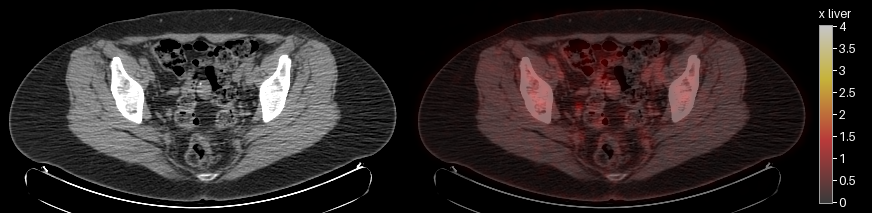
[18F]FDG PET/CT, axial view; left: CT; right: fused PET/CT.
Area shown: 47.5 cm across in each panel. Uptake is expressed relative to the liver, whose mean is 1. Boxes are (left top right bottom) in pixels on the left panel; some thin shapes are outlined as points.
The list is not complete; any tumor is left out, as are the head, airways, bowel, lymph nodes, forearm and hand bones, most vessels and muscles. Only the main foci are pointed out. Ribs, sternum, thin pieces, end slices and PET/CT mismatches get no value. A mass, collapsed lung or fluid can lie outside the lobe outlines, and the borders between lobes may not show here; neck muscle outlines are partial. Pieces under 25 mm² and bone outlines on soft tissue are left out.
The slice passes through the pelvis.
| Structure | Location | Uptake |
|---|---|---|
| left external iliac artery | (245 63 253 74) | - |
| right external iliac artery | (140 58 148 66) | - |
| left external iliac vein | (244 74 251 85) | - |
| right external iliac vein | (147 69 154 81) | - |
| left gluteus maximus | outline 328,102 336,110 336,119 319,137 244,176 229,175 251,148 | mean uptake 0.2 times the liver's |
| right gluteus maximus | outline 73,105 87,118 151,146 180,176 172,178 156,173 86,142 71,127 69,115 | mean uptake 0.3 times the liver's |
| left gluteus medius | (288 49 333 119) | mean uptake 0.3 times the liver's |
| right gluteus medius | (67 59 101 120) | mean uptake 0.3 times the liver's |
| left gluteus minimus | (285 52 310 112) | mean uptake 0.3 times the liver's |
| right gluteus minimus | (91 58 119 115) | mean uptake 0.3 times the liver's |
| left iliopsoas | outline 287,40 292,42 292,47 278,59 272,73 259,83 252,81 249,74 251,69 | mean uptake 0.3 times the liver's |
| right iliopsoas | outline 106,45 113,46 135,59 147,72 146,82 142,85 136,82 118,58 104,51 | mean uptake 0.5 times the liver's |
| left ilium | (260 56 290 121) | mean uptake 0.6 times the liver's |
| right ilium | (111 57 143 122) | mean uptake 0.7 times the liver's |
| coccyx or lowest sacrum | (198 174 215 179) | - |